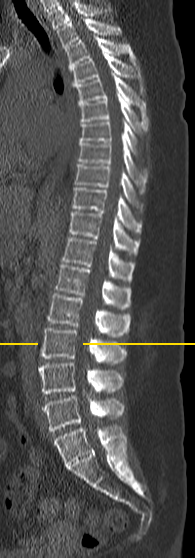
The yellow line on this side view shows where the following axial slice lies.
The slice is at L3.
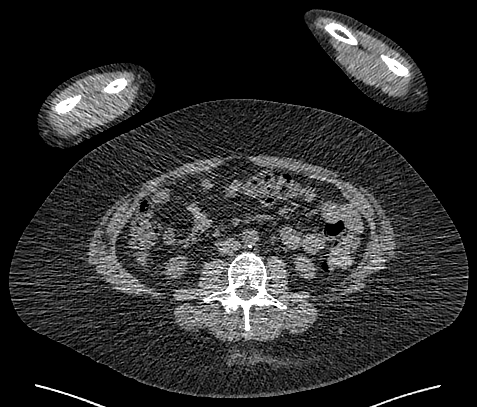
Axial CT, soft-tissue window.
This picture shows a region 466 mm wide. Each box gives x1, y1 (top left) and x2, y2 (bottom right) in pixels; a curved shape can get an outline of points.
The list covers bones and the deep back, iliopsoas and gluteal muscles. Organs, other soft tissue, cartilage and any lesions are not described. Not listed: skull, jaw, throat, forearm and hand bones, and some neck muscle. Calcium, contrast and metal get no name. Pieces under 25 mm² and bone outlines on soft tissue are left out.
The L3 vertebra is at outline 247,253 256,256 264,266 265,292 284,306 261,306 254,302 248,310 248,329 243,308 238,302 227,311 219,300 204,300 230,285 228,271 231,264. Left deep back muscles: x1=253 y1=304 x2=312 y2=340. The right deep back muscles are at x1=179 y1=304 x2=242 y2=340. Left psoas: x1=268 y1=257 x2=287 y2=293. The right psoas is at x1=200 y1=261 x2=224 y2=290.